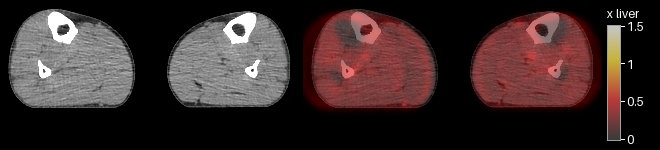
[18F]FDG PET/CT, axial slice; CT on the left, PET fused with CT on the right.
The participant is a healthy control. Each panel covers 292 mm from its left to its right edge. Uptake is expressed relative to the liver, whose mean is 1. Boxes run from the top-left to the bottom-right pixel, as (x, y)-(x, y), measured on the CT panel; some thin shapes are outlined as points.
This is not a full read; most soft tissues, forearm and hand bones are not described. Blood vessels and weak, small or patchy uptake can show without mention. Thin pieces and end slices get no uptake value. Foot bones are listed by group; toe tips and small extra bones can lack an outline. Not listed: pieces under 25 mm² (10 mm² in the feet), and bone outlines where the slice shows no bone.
The slice passes through the lower legs.
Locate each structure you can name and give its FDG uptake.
Left fibula at (245, 60)-(258, 77). Right fibula at (38, 61)-(50, 77). The left tibia is at (224, 13)-(256, 43), about 0.2 x liver. Right tibia, (47, 11)-(77, 43), about 0.3 x liver.